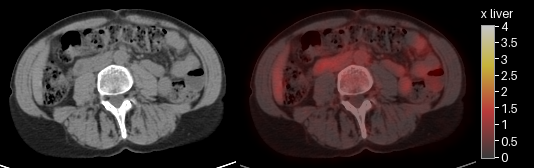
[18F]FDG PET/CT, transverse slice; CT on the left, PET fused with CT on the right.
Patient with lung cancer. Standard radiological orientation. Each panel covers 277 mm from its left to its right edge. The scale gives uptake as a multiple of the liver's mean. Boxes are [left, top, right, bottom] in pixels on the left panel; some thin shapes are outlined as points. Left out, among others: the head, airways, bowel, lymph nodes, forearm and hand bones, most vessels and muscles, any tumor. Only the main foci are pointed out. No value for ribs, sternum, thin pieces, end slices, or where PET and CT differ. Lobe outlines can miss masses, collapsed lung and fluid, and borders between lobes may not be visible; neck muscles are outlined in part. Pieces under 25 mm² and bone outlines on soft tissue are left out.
Abdomen.
Outlined structures:
Liver: [32, 49, 48, 102]; here 0.8 times the whole liver's mean
Aorta: [113, 48, 129, 63]
Left deep back muscles: [127, 107, 172, 143]; mean uptake 0.2 times the liver's
Right deep back muscles: [67, 113, 117, 146]; mean uptake 0.2 times the liver's
Left psoas: [132, 66, 156, 96]; mean uptake 0.2 times the liver's
Right psoas: [74, 71, 94, 103]; mean uptake 0.3 times the liver's
Vertebra: [98, 65, 131, 94] and outline 125,101 129,102 130,107 124,114 125,137 123,137 117,118 103,103 107,102 115,108 119,108; mean uptake 0.7 times the liver's